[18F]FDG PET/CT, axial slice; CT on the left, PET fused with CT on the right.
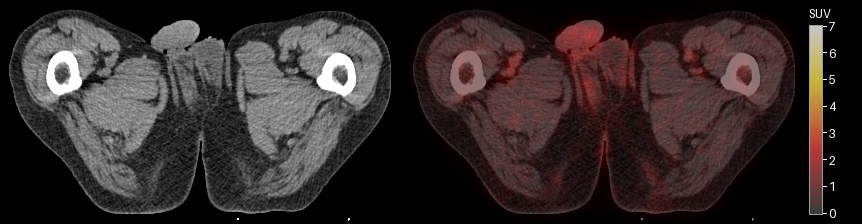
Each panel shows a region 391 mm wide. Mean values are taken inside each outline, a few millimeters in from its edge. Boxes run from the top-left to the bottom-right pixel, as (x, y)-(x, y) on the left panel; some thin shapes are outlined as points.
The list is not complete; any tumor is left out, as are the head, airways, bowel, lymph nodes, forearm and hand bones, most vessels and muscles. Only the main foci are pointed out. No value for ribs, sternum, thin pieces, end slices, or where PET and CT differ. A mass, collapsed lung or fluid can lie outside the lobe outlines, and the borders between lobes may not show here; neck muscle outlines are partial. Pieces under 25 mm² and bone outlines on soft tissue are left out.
Upper thighs.
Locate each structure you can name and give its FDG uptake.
Anatomy and uptake:
Left gluteus maximus: outline (328, 106) (335, 106) (342, 112) (341, 128) (329, 150) (301, 181) (282, 190) (269, 187) (274, 172) (293, 156) (320, 112); SUVmean about 0.5
Right gluteus maximus: outline (66, 112) (76, 112) (84, 120) (107, 155) (127, 169) (132, 176) (132, 187) (116, 190) (97, 178) (63, 124); SUVmean about 0.5
Left femur: (317, 52)-(355, 95); SUVmean about 0.8
Right femur: (46, 51)-(81, 95); SUVmean about 0.8